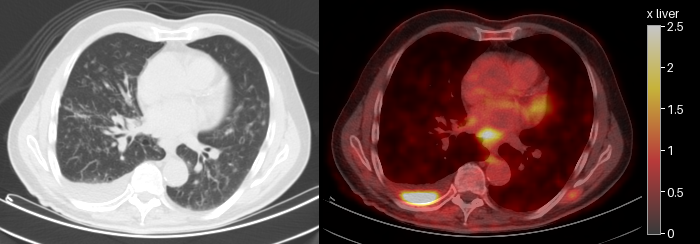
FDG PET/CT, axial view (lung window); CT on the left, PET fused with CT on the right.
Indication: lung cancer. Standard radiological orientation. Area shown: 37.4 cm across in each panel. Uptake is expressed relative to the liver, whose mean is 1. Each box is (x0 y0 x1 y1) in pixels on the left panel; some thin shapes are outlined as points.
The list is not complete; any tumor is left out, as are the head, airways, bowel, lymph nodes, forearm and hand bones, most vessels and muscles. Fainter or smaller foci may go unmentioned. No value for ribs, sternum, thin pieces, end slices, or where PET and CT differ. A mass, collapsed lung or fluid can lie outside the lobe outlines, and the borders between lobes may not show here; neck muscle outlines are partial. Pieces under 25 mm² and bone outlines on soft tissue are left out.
Chest.
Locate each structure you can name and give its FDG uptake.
| Structure | Location | Uptake |
|---|---|---|
| left lower lobe | (166 135 258 211) | mean uptake 0.4 times the liver's |
| right lower lobe | (56 91 162 184) | mean uptake 0.4 times the liver's |
| right middle lobe | (63 34 156 113) | mean uptake 0.3 times the liver's |
| left upper lobe | (188 35 269 150) | mean uptake 0.3 times the liver's |
| right upper lobe | outline 116,32 139,37 140,39 152,41 153,43 160,41 164,44 157,51 147,45 127,39 125,36 | - |
| left atrium | (151 101 201 135) | mean uptake 0.9 times the liver's |
| right atrium | (138 67 155 101) | mean uptake 0.7 times the liver's |
| aorta | (153 57 184 93) and (163 158 187 186) | mean uptake 0.8 times the liver's |
| main pulmonary artery | (188 59 213 88) | - |
| left deep back muscles | (147 209 179 223) | mean uptake 0.5 times the liver's |
| right deep back muscles | (113 205 138 221) | mean uptake 0.7 times the liver's |
| left scapula | outline 286,145 288,149 286,157 278,162 262,181 251,186 254,181 265,175 278,154 | - |
| right scapula | outline 29,135 36,141 40,155 47,168 40,163 29,146 27,141 | - |
| sternum | (155 29 190 39) | - |
| vertebrae (parts of two levels) | (132 164 161 193) and (130 196 138 202) and (149 199 157 203) and (129 200 159 219) | mean uptake 0.7 times the liver's |
| right ribs | (64 53 77 76) and (51 93 58 113) and (49 125 55 141) and (49 155 60 181) and outline 128,186 132,190 131,194 115,208 90,210 80,208 74,203 75,201 86,204 106,203 119,197 | - |
| left ribs | (263 66 273 96) and (266 123 274 144) and (251 154 263 174) and outline 240,190 240,195 224,211 217,216 204,218 and (159 191 171 207) | - |
A focus of increased uptake lies in the chest, right of the midline, next to a right rib, at (77 191 115 203); peak above 2.5 times the liver's mean, the top of the scale.